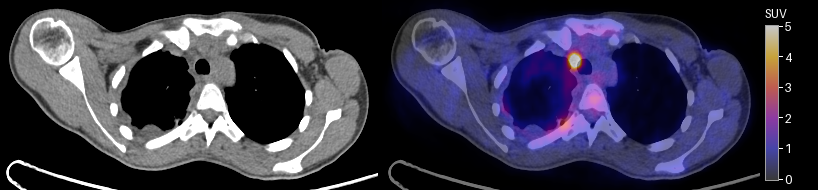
18F-FDG PET/CT, axial view; left: CT; right: fused PET/CT.
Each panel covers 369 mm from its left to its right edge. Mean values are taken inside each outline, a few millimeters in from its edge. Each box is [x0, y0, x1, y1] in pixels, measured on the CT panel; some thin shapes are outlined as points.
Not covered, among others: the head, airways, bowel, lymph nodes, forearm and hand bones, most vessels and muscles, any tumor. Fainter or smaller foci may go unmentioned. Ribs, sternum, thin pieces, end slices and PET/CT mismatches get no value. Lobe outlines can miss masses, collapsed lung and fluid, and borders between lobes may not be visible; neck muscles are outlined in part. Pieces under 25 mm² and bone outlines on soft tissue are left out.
Thoracic level.
Anatomy and uptake:
- Left lower lobe: [233, 119, 286, 141]
- Left upper lobe: [225, 44, 303, 134]; SUVmean 0.3
- Right upper lobe: [122, 50, 194, 129]; SUVmean 0.8
- Aorta: [221, 65, 234, 81]
- Left deep back muscles: [213, 135, 237, 154]; SUVmean 0.6
- Right deep back muscles: [178, 133, 204, 151]; SUVmean 0.8
- Left clavicle: [227, 35, 236, 44]
- Right clavicle: [161, 27, 189, 48]; SUVmean 1.3
- Right humerus: [30, 18, 73, 65]; SUVmean 0.4
- Left scapula: outline 336,109 340,110 340,116 329,123 319,142 301,159 301,168 298,171 274,169 277,163 291,160 310,148 324,128 327,113; SUVmean 0.9
- Right scapula: outline 75,56 93,113 104,129 124,146 124,151 96,122 82,93 61,74 60,68; SUVmean 0.7
- Sternum: [183, 18, 234, 35]
- Vertebrae (parts of two levels): [197, 84, 225, 111] and [180, 115, 205, 140] and [213, 117, 239, 140] and [202, 127, 218, 143]; SUVmean 2.0
- Right ribs: [142, 42, 161, 55] and [113, 67, 124, 88] and [112, 104, 117, 115] and outline 191,114 190,123 178,136 160,146 146,147 148,142 174,130 and [121, 127, 132, 138]
- Left ribs: [284, 50, 297, 72] and [306, 92, 311, 104] and [224, 110, 243, 136] and [299, 116, 308, 131] and [267, 139, 292, 151]
A focus of increased uptake lies in the chest, right of the midline, next to the right upper lobe, at [185, 51, 200, 71]; peak above SUV 5, the top of the scale. A focus of increased uptake lies in the chest, right of the midline, next to a right rib and the right upper lobe, at [179, 119, 185, 124]; peak SUV 2.9 in this picture.